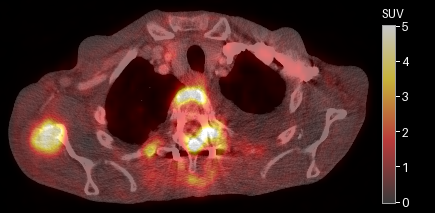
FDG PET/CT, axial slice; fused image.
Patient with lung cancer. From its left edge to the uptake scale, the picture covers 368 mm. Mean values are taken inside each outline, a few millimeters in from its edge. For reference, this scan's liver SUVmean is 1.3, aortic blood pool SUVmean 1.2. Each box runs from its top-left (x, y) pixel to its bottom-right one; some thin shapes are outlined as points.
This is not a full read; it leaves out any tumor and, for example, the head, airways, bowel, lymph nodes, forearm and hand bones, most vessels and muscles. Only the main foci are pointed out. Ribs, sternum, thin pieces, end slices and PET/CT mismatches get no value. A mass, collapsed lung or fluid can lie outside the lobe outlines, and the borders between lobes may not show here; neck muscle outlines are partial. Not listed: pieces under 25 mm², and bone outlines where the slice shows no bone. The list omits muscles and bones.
Level of the thoracic inlet.
Outlined structures:
- Left upper lobe: (220, 60) to (284, 113); SUVmean 0.4, well below the liver
- Right upper lobe: (108, 60) to (171, 142); SUVmean 0.4, well below the liver
- Left thyroid lobe: (200, 42) to (220, 70); SUVmean 1.1, below the liver
- Right thyroid lobe: (167, 38) to (189, 66); SUVmean 1.0, below the liver
A focus of increased uptake lies in the lower neck or upper chest, near the midline, at (183, 120) to (225, 154); peak above SUV 5, the top of the scale. There is a focus of increased uptake in the lower neck or upper chest, near the midline, next to the spine (peak above SUV 5, the top of the scale), at (174, 85) to (206, 106). A focus of increased uptake lies at the level of the lower neck or upper chest, 15 cm right of the midline, next to the right scapula, at (31, 119) to (62, 153); peak SUV 4.9 in this picture. Focal uptake in the lower neck or upper chest, right of the midline, at (144, 142) to (157, 157): peak SUV 4.0 in this picture. Focal uptake in the lower neck or upper chest, near the midline, next to the right deep back muscles and the left deep back muscles, at (188, 175) to (200, 183): peak SUV 3.2 in this picture. At the edge of a vertebra, degenerative change or muscle can take up FDG; infection, inflammation or a tumor can look the same.